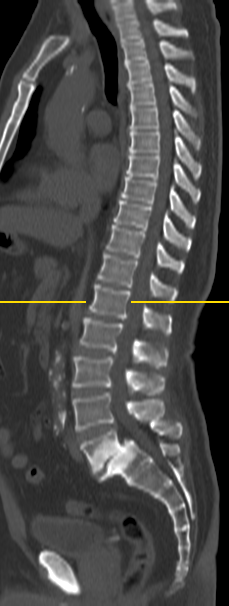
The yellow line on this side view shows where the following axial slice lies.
The line runs through the body of L1.
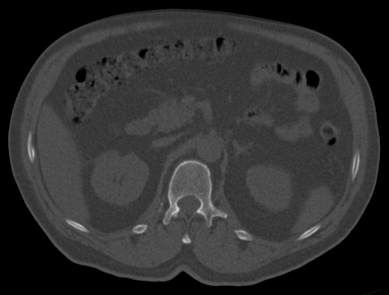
Axial CT, bone window.
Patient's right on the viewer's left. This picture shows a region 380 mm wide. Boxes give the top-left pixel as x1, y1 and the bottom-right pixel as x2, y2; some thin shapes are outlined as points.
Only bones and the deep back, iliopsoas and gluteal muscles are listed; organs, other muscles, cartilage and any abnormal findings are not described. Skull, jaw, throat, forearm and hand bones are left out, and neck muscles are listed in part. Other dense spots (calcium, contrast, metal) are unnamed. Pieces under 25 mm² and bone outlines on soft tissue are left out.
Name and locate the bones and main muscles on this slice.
| Structure | Location |
|---|---|
| part of T12 | x1=183 y1=235 x2=190 y2=243 |
| L1 vertebra | x1=163 y1=159 x2=227 y2=226 |
| left 10th rib | x1=352 y1=150 x2=359 y2=178 |
| left 11th rib | x1=299 y1=224 x2=319 y2=238 |
| left 12th rib | x1=235 y1=230 x2=253 y2=240 |
| right 10th rib | x1=28 y1=132 x2=33 y2=160 |
| right 11th rib | x1=65 y1=219 x2=87 y2=231 |
| right 12th rib | x1=132 y1=225 x2=145 y2=232 |
| left deep back muscles | x1=195 y1=222 x2=267 y2=269 |
| right deep back muscles | x1=109 y1=222 x2=181 y2=263 |